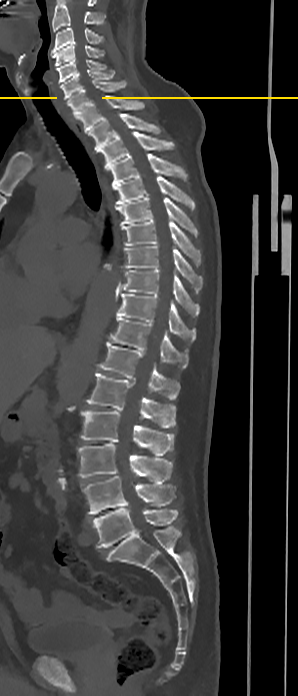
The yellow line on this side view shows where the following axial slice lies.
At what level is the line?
The slice is at C7.
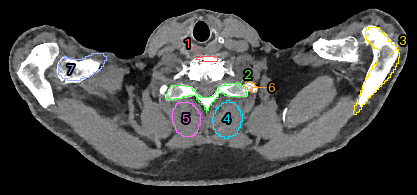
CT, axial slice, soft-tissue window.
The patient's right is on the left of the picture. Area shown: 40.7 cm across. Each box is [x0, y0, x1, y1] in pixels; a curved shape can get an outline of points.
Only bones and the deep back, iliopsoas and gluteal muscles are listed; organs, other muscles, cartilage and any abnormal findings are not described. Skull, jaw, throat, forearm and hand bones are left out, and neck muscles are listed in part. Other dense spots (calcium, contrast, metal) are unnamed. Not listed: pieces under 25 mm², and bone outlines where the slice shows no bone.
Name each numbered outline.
1: C6 vertebra
2: T1 vertebra
3: left scapula
4: left deep back muscles
5: right deep back muscles
6: left 1st rib
7: right clavicle
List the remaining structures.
C7 vertebra: [175, 62, 232, 81]
Right 1st rib: [159, 85, 167, 94]
Left clavicle: [306, 35, 356, 58]
Right scapula: [18, 42, 57, 115]